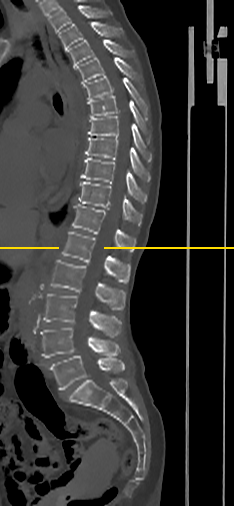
Sagittal CT along the spine; the yellow line, broken over the vertebra, marks the level of the next picture.
Level: L1.
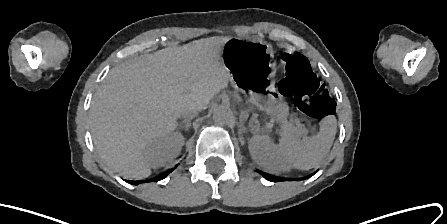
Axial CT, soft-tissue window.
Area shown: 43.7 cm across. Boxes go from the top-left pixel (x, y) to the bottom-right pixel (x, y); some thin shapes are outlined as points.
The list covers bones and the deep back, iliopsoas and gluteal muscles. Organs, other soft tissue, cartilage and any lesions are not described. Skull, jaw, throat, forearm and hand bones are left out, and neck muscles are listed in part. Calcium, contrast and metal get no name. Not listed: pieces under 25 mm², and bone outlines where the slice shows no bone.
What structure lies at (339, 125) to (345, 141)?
Left 10th rib.
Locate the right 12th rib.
At (158, 178) to (169, 184).
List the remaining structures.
Right humerus: (21, 43) to (41, 68)
Left humerus: (403, 46) to (427, 74)
Left 9th rib: (335, 87) to (342, 101)
Right deep back muscles: (144, 178) to (209, 203)
Left deep back muscles: (222, 178) to (289, 204)
Part of T12: (211, 184) to (219, 197) and (200, 175) to (212, 180) and (222, 175) to (229, 179)
Left 8th rib: (318, 64) to (328, 77)
L1 vertebra: (179, 126) to (239, 182)
Right 11th rib: (116, 178) to (134, 189)
Right 9th rib: (84, 93) to (91, 109)
Right 10th rib: (85, 131) to (92, 150)
Left 12th rib: (260, 178) to (274, 185)
Left 11th rib: (306, 170) to (322, 183)
Right 8th rib: (98, 65) to (108, 81)